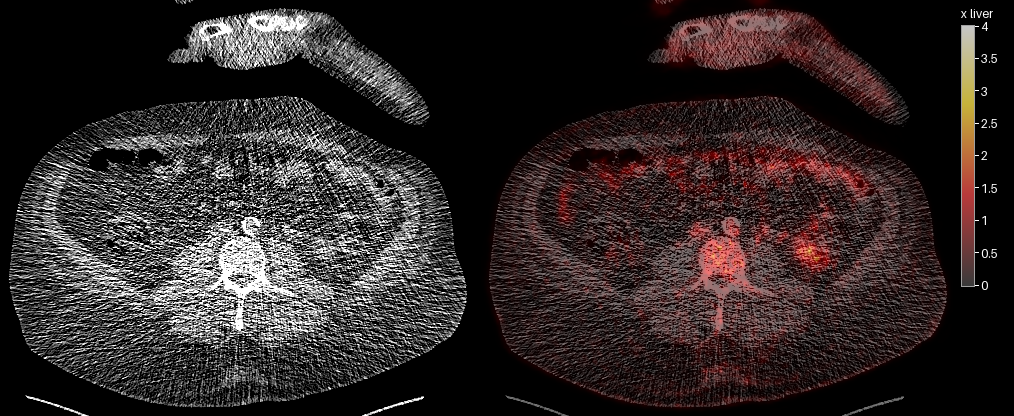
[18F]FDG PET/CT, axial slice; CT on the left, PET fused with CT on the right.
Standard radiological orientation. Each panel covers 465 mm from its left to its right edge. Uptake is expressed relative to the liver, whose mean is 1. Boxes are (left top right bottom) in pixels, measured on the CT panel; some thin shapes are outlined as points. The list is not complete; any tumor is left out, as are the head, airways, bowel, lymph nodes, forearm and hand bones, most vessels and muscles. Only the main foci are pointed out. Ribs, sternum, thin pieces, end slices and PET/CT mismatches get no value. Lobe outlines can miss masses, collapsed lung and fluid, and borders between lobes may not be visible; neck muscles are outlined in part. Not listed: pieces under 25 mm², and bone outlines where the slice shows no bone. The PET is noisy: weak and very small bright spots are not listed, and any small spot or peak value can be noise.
Abdominal level.
| Structure | Location | Uptake |
|---|---|---|
| left kidney | (313 240 336 262) | - |
| aorta | (241 217 260 235) | mean uptake 0.9 times the liver's |
| inferior vena cava | (210 223 229 236) | - |
| left deep back muscles | (246 295 319 343) | mean uptake 0.3 times the liver's |
| right deep back muscles | (172 297 234 343) | mean uptake 0.2 times the liver's |
| left psoas | (268 240 301 282) | mean uptake 0.2 times the liver's |
| right psoas | (174 243 216 285) | mean uptake 0.2 times the liver's |
| vertebra | outline 238,238 246,238 260,246 265,258 266,280 272,286 291,292 248,291 242,302 239,330 235,327 236,291 226,288 221,280 213,287 223,274 218,261 222,247 | mean uptake 1.2 times the liver's |